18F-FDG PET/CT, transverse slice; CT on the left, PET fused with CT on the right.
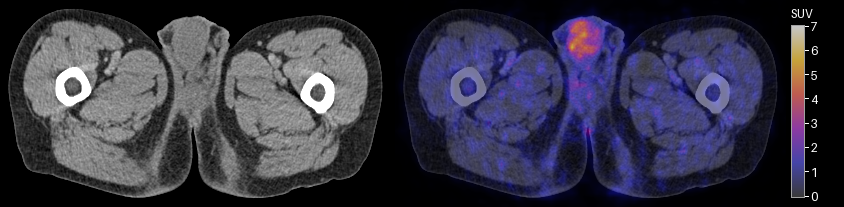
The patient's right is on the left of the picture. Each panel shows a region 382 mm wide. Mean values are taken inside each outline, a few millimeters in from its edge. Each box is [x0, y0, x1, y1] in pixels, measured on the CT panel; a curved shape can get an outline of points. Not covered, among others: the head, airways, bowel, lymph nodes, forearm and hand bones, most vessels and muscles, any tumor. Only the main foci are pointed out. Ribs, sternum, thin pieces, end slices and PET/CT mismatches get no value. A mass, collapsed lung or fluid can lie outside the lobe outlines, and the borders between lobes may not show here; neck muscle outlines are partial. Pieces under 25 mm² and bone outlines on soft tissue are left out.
Upper thighs.
[{"structure": "left gluteus maximus", "location": "[266, 126, 333, 173]", "uptake": "mean SUV 0.8"}, {"structure": "right gluteus maximus", "location": "[53, 121, 136, 179]", "uptake": "mean SUV 0.6"}, {"structure": "left femur", "location": "[301, 73, 334, 112]", "uptake": "mean SUV 0.9"}, {"structure": "right femur", "location": "[55, 67, 90, 105]", "uptake": "mean SUV 0.8"}]
Focal uptake in the region below the hip bones, near the midline, at [174, 22, 194, 50]: SUV up to 5.8 here.